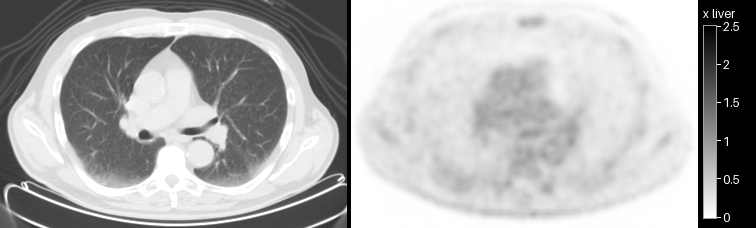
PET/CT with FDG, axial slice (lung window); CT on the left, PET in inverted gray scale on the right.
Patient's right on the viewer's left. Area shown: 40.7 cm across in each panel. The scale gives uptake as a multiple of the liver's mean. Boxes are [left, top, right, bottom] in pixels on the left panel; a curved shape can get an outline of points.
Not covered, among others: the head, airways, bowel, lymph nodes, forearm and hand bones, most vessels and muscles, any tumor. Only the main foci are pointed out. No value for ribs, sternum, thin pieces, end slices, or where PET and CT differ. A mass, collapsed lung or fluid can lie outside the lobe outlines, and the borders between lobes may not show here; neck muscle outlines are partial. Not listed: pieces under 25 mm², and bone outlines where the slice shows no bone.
The slice passes through the chest.
Lower lobe of the left lung, [194, 139, 258, 186], about 0.4 x liver. Lower lobe of the right lung [99, 137, 164, 186]: about 0.5 x liver. The upper lobe of the left lung is at [170, 34, 286, 169], about 0.2 x liver. The upper lobe of the right lung is at [59, 37, 173, 179], about 0.3 x liver. Aorta, [137, 72, 164, 99] and [187, 141, 213, 167], about 0.8 x liver. The pulmonary artery is at [133, 69, 189, 127] and [214, 127, 225, 140], about 0.8 x liver. The left paraspinal muscles are at [178, 192, 213, 207], about 0.3 x liver. Right paraspinal muscles [134, 192, 168, 207]: about 0.4 x liver. The left scapula is at outline 315,136 317,140 311,147 301,151 277,176 269,179 298,154 302,143 306,139. Right scapula at outline 24,119 34,124 40,130 49,148 59,155 62,162 49,151 39,136 27,128. Sternum at [163, 23, 189, 34]. Vertebrae (parts of two levels) at [142, 147, 200, 196] and [170, 192, 175, 206]. The right ribs are at [118, 30, 125, 33] and [72, 38, 91, 55] and [53, 77, 61, 96] and [55, 116, 65, 146] and outline 156,170 157,177 140,191 117,195 95,191 79,174 81,172 104,188 122,189 141,184. Left ribs at [229, 31, 241, 36] and [270, 52, 284, 70] and [287, 89, 294, 105] and [280, 125, 291, 150] and outline 270,168 255,186 240,193 201,188 185,176 187,170 208,185 234,188 250,182.